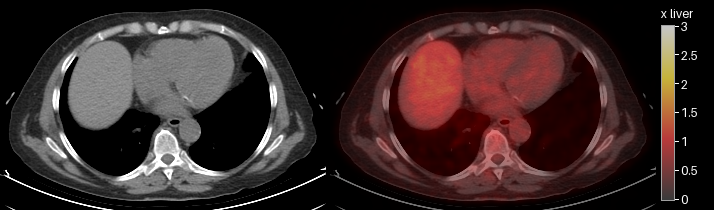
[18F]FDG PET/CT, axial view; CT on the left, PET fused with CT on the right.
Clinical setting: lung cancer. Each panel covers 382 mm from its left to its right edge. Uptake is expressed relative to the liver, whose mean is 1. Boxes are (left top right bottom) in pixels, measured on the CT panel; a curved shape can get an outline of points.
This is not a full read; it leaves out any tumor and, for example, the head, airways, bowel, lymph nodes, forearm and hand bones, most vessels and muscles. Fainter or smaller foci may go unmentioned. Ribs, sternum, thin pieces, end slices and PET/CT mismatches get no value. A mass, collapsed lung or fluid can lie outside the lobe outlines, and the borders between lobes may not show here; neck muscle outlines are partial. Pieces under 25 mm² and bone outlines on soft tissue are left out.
Level of the lung bases and upper abdomen.
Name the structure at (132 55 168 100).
Right atrium, mean uptake 0.8 times the liver's.
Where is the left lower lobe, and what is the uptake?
At (190 71 269 169); mean uptake 0.3 times the liver's.
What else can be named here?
Left atrium: (160 94 186 111)
Vertebrae (parts of two levels): (145 130 188 174) and (164 169 172 178); mean uptake 0.8 times the liver's
Right scapula: (46 138 65 157)
Left ribs: (221 27 231 34) and (252 47 267 69) and (270 85 276 107) and (255 127 270 155) and outline 181,152 197,166 219,172 219,175 210,175 193,170 182,157
Right deep back muscles: (132 171 164 187); mean uptake 0.4 times the liver's
Left deep back muscles: (173 169 204 185); mean uptake 0.3 times the liver's
Left ventricle: (177 44 228 102); mean uptake 0.7 times the liver's
Left upper lobe: (245 55 262 70)
Sternum: (157 27 168 33)
Left scapula: (265 136 282 153)
Aorta: (180 118 200 141); mean uptake 0.7 times the liver's
Liver: (68 41 132 132); here 1.1 times the whole liver's mean
Right lower lobe: outline 72,63 65,88 65,104 76,128 93,133 109,130 128,110 150,114 158,119 157,126 150,133 143,158 129,172 112,175 100,171 87,163 68,140 60,117 59,99 64,77; mean uptake 0.4 times the liver's
Right ribs: (92 34 102 41) and (62 53 74 73) and (53 90 58 110) and (61 134 81 163) and outline 149,153 153,156 142,171 133,177 122,180 118,179 138,168 147,158
Right ventricle: (149 38 206 79); mean uptake 0.7 times the liver's
Myocardium: outline 212,37 220,38 229,45 234,68 222,94 211,103 195,107 189,103 209,95 223,79 229,63 225,47 220,43 206,46 177,88 174,87 172,78 192,51